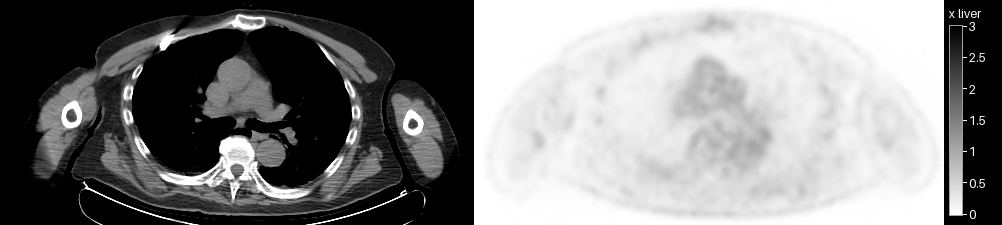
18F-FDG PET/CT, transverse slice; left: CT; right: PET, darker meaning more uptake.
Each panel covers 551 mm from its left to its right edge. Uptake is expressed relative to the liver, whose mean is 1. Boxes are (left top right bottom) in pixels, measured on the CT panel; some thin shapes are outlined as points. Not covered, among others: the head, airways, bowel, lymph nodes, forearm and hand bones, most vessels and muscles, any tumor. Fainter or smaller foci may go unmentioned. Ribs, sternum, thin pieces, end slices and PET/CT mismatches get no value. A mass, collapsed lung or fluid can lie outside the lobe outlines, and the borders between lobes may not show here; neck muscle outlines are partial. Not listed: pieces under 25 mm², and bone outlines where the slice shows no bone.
Thoracic level.
| Structure | Location | Uptake |
|---|---|---|
| left lower lobe | (260 139 328 185) | mean uptake 0.4 times the liver's |
| right lower lobe | outline 216,130 223,130 226,134 223,133 216,141 218,157 214,164 205,170 200,168 198,161 196,165 182,168 169,165 186,165 198,155 206,140 and (233 129 247 134) | - |
| left upper lobe | (247 26 351 164) | mean uptake 0.2 times the liver's |
| right upper lobe | (132 29 242 165) | mean uptake 0.2 times the liver's |
| aorta | (218 59 250 90) and (256 139 285 166) | mean uptake 0.8 times the liver's |
| pulmonary artery | (233 81 273 117) and (288 131 294 140) | mean uptake 0.9 times the liver's |
| left deep back muscles | (239 186 262 202) | mean uptake 0.3 times the liver's |
| right deep back muscles | (203 183 229 198) | mean uptake 0.3 times the liver's |
| left humerus | (403 110 422 134) | mean uptake 0.3 times the liver's |
| right humerus | (62 101 81 127) | mean uptake 0.3 times the liver's |
| sternum | (232 15 265 29) | - |
| vertebrae (parts of two levels) | (208 142 252 186) and (230 182 239 197) | - |
| right ribs | (160 36 172 48) and (132 66 141 78) and (124 87 132 100) and (124 111 132 124) and (135 138 149 157) and outline 221,158 223,168 209,181 201,184 175,183 160,175 195,177 212,169 | - |
| left ribs | (321 47 334 64) and (345 81 353 97) and (352 107 359 118) and (346 130 356 144) and (325 157 342 176) and outline 255,162 258,174 270,186 278,190 298,190 300,193 307,193 298,197 276,197 260,190 250,172 | - |